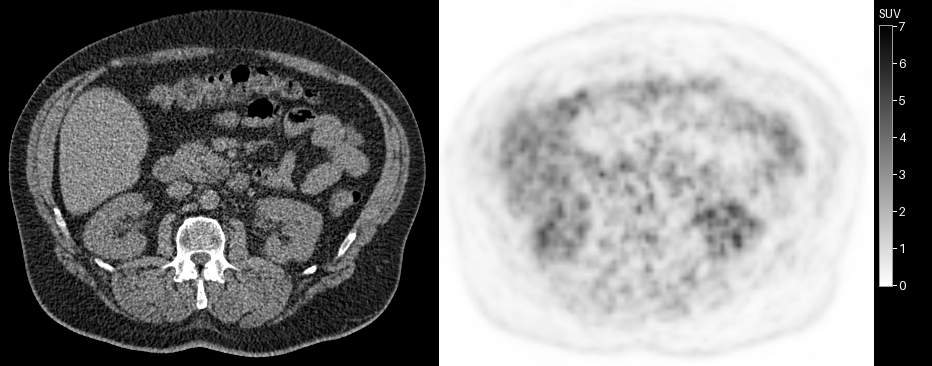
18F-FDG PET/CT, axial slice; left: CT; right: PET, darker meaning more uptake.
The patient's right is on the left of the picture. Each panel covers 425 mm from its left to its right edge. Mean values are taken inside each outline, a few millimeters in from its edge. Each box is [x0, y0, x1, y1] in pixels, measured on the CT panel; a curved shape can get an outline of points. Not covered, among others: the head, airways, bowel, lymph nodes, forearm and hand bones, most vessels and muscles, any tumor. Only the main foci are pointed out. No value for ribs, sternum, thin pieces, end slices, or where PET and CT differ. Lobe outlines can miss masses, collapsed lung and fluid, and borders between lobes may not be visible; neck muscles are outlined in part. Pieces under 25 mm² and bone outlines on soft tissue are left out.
Abdomen.
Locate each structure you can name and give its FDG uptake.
[{"structure": "left kidney", "location": "[260, 197, 322, 262]", "uptake": "SUVmean about 3.1, above the liver"}, {"structure": "right kidney", "location": "[83, 193, 145, 259]", "uptake": "SUVmean about 2.9, above the liver"}, {"structure": "liver", "location": "[59, 88, 147, 213]", "uptake": "SUVmean about 2.5"}, {"structure": "pancreas", "location": "[174, 142, 218, 181]", "uptake": "SUVmean about 2.1, below the liver"}, {"structure": "aorta", "location": "[199, 189, 219, 208]", "uptake": "SUVmean about 2.7, similar to the liver"}, {"structure": "inferior vena cava", "location": "[168, 180, 192, 196]", "uptake": "SUVmean about 2.1, below the liver"}, {"structure": "left deep back muscles", "location": "[209, 271, 284, 322]", "uptake": "SUVmean about 1.4"}, {"structure": "right deep back muscles", "location": "[117, 273, 193, 319]", "uptake": "SUVmean about 1.4"}, {"structure": "left psoas", "location": "[229, 220, 247, 258]", "uptake": "SUVmean about 1.1"}, {"structure": "right psoas", "location": "[157, 217, 172, 255]", "uptake": "SUVmean about 1.8"}, {"structure": "vertebrae (parts of two levels)", "location": "[163, 217, 235, 281] and [185, 268, 196, 278] and [205, 268, 215, 279] and [197, 282, 205, 307]", "uptake": "SUVmean about 1.8"}, {"structure": "right ribs", "location": "[54, 209, 59, 215] and [96, 259, 111, 268]"}, {"structure": "left ribs", "location": "[339, 223, 356, 255] and [305, 265, 315, 272]"}]
On PET there is increased uptake at [265, 210, 275, 219], [288, 205, 299, 216] and [293, 231, 301, 246], in or next to the left kidney (highest among them: peak SUV 5.3 in this picture). Increased uptake in or close to the right kidney lies at [100, 222, 114, 246]; peak SUV 4.8 in this picture.